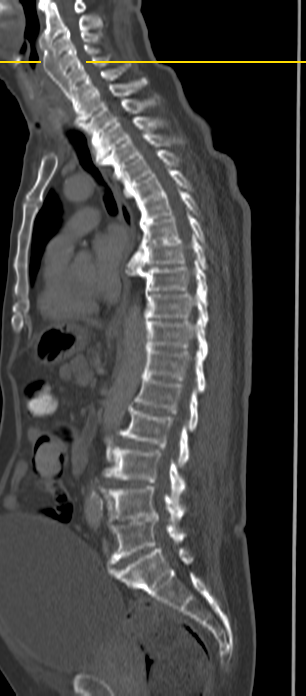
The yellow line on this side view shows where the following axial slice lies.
Level: C4.
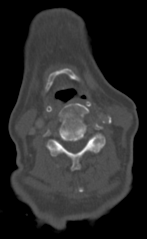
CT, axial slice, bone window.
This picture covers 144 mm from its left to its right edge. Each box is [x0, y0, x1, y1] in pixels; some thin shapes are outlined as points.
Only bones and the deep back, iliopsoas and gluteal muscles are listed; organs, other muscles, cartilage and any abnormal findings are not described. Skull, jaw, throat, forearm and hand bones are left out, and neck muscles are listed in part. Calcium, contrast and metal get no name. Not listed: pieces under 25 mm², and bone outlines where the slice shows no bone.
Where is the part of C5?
Outline 95,134 102,134 105,144 98,152 86,150 79,156 80,169 70,169 73,162 65,152 52,155 47,147 47,140 54,139 69,153 75,154.
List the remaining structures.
C4: [59, 104, 86, 139] and [95, 124, 102, 129]